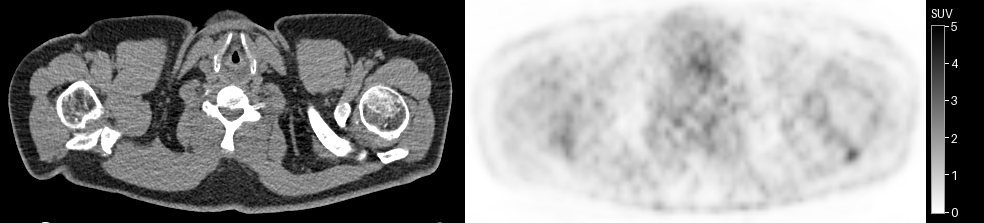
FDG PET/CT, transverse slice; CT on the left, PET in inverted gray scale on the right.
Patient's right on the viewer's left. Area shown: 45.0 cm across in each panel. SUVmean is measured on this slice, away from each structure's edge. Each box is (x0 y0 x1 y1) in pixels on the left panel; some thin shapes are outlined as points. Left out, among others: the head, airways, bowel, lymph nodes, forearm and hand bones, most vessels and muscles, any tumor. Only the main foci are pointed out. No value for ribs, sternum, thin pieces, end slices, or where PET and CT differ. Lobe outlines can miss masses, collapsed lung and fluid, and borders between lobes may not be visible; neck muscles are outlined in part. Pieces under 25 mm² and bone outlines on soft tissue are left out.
The slice passes through the middle of the neck.
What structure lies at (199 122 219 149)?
Right deep back muscles (part), SUVmean 1.2.
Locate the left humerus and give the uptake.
At (359 86 408 139); SUVmean 0.8.
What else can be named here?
Right humerus: (56 81 101 131); SUVmean 1.2
Cervical vertebrae (parts of two levels): (219 87 242 101) and outline 243,96 247,97 248,105 262,104 256,110 259,118 243,120 231,133 233,149 228,149 222,146 225,124 218,116 203,110 203,102 216,107 226,121 233,122 245,113 244,107 231,107
Left clavicle: outline 310,108 335,135 349,142 349,152 336,154 321,141 311,123; SUVmean 1.0
Left scapula: (378 148 406 163) and (335 105 349 127); SUVmean 1.6
Right clavicle: (100 127 120 152); SUVmean 1.8
Right scapula: (67 124 102 149); SUVmean 1.4
Left deep back muscles (part): (237 125 261 155); SUVmean 1.6
There is a focus of increased uptake in the middle of the neck, near the midline, in front of the spine (peak SUV 3.3 in this picture), at (234 65 240 70).